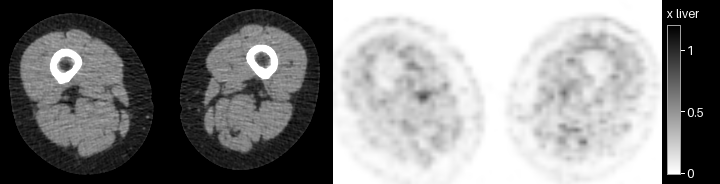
18F-FDG PET/CT, transverse slice; CT on the left, PET in inverted gray scale on the right.
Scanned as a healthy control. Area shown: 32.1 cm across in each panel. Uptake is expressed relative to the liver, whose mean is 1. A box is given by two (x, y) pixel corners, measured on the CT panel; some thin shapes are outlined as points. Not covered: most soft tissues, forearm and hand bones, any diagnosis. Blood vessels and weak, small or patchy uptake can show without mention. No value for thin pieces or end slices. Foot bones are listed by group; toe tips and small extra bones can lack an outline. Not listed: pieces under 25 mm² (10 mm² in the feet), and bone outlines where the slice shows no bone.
The slice passes through the thighs.
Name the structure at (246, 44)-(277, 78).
Left femur, mean uptake 0.1 times the liver's.
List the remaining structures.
Right femur: (50, 48)-(81, 83); mean uptake 0.2 times the liver's